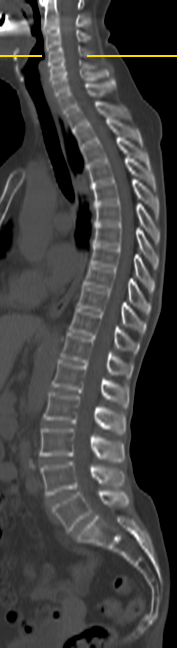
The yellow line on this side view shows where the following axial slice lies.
Level: C4.
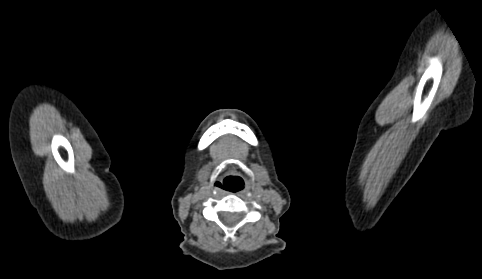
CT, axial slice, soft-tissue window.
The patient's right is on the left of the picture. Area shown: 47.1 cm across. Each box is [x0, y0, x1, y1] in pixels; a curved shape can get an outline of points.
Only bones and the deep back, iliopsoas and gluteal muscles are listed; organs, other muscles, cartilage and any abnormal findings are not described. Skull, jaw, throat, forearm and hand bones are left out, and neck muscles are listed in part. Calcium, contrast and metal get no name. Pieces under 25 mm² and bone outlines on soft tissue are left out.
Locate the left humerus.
At [412, 57, 441, 122].
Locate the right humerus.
At [51, 134, 74, 173].
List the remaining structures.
C4 vertebra: outline 229,195 259,206 254,210 259,218 238,226 234,240 225,239 224,230 203,213 207,207 204,203 209,199 221,200